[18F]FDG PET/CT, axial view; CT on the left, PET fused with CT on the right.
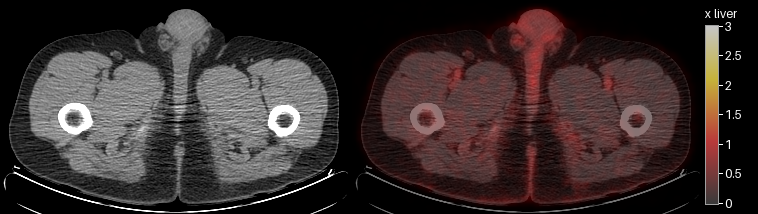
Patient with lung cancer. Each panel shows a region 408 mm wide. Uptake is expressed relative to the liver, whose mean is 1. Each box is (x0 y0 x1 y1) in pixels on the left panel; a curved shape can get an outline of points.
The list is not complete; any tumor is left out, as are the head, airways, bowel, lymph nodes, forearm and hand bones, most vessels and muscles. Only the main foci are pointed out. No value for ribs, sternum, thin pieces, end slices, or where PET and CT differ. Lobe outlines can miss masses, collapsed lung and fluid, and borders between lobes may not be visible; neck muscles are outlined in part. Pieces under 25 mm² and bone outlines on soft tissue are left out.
Upper thighs.
On this slice:
- Left gluteus maximus: (218 147 289 181); mean uptake 0.2 times the liver's
- Right gluteus maximus: (66 143 143 180); mean uptake 0.2 times the liver's
- Left femur: (267 105 299 136); mean uptake 0.3 times the liver's
- Right femur: (58 103 93 134); mean uptake 0.4 times the liver's